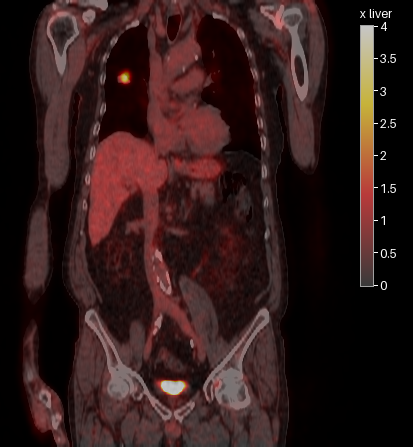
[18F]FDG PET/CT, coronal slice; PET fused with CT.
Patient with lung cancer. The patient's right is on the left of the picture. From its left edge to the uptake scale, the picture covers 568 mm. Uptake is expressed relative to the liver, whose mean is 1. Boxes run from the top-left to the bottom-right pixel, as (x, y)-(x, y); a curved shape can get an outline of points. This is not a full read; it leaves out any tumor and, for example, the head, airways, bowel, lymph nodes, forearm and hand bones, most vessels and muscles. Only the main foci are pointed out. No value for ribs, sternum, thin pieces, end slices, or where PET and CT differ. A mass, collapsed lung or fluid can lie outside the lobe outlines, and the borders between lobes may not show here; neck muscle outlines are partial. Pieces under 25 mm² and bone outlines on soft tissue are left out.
The plane lies in the middle of the trunk.
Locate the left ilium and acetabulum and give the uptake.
Outline (261, 309) (267, 309) (268, 321) (256, 331) (246, 347) (241, 359) (242, 377) (239, 380) (237, 377) (226, 377) (225, 380) (221, 381) (220, 387) (216, 387) (215, 390) (213, 388) (212, 399) (206, 399) (203, 390) (205, 381) (210, 377) (211, 372) (221, 365) (228, 353) (246, 337) (247, 331) (251, 330) (251, 325) (257, 318) (258, 313) (261, 312); mean uptake 0.3 times the liver's.
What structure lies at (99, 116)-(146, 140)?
Right lower lobe, mean uptake 0.2 times the liver's.
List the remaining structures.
Left ventricle: (189, 113)-(222, 149); mean uptake 0.8 times the liver's
Left iliac vein: outline (166, 303) (175, 303) (180, 312) (184, 313) (195, 337) (202, 344) (204, 350) (203, 362) (200, 362) (198, 358) (198, 350) (193, 338) (189, 337) (189, 334) (185, 333) (184, 330) (181, 330) (178, 322) (166, 312) (164, 308)
Aorta: (164, 41)-(197, 87) and (152, 250)-(170, 293) and (160, 91)-(168, 105); mean uptake 0.7 times the liver's
Right ribs: (127, 22)-(138, 27) and (110, 38)-(116, 46) and (103, 53)-(108, 62) and (100, 75)-(104, 83) and (100, 103)-(105, 115) and (93, 125)-(99, 133) and (90, 147)-(94, 158) and (86, 172)-(89, 183) and (83, 200)-(86, 208)
Right gluteus minimus: (91, 331)-(103, 377); mean uptake 0.3 times the liver's
Left gluteus minimus: (245, 341)-(258, 387); mean uptake 0.3 times the liver's
Left lower lobe: (225, 100)-(260, 155); mean uptake 0.2 times the liver's
Left ribs: (213, 13)-(227, 21) and (237, 28)-(244, 40) and (246, 50)-(250, 55) and (251, 69)-(256, 77) and (255, 97)-(259, 105) and (257, 119)-(262, 127) and (260, 138)-(265, 149) and (262, 166)-(266, 177) and (264, 197)-(268, 205) and (265, 228)-(268, 237)
Right common iliac vein: (154, 300)-(162, 315)
Right middle lobe: (103, 94)-(147, 121); mean uptake 0.3 times the liver's
Right gluteus medius: (76, 338)-(92, 380); mean uptake 0.3 times the liver's
Right humerus: (47, 13)-(78, 74); mean uptake 0.2 times the liver's
Right femur: (108, 378)-(128, 399); mean uptake 0.2 times the liver's
Left adrenal gland: (180, 200)-(191, 221)
Left scapula: (257, 0)-(289, 30); mean uptake 0.5 times the liver's
Myocardium: outline (200, 106) (215, 106) (229, 125) (230, 137) (228, 143) (222, 146) (218, 152) (206, 152) (205, 155) (204, 152) (201, 155) (200, 152) (192, 152) (187, 146) (188, 138) (194, 147) (201, 147) (202, 150) (207, 150) (208, 147) (215, 147) (216, 144) (220, 144) (223, 137) (223, 128) (220, 122) (209, 112) (199, 112); mean uptake 0.4 times the liver's
Left humerus: (281, 6)-(307, 99); mean uptake 0.2 times the liver's
Left pubic bone: (175, 400)-(193, 421); mean uptake 0.4 times the liver's
Inferior vena cava: (143, 178)-(163, 299) and (155, 138)-(168, 155); mean uptake 0.8 times the liver's
Right hip bone: outline (89, 309) (93, 309) (93, 312) (96, 313) (108, 340) (113, 344) (121, 365) (131, 369) (132, 372) (136, 372) (150, 396) (155, 397) (162, 406) (166, 406) (169, 409) (170, 415) (165, 421) (147, 396) (134, 399) (132, 394) (129, 393) (129, 388) (126, 387) (122, 380) (118, 380) (117, 377) (111, 377) (102, 341) (86, 321) (86, 313) (89, 312); mean uptake 0.3 times the liver's
Right upper lobe: (104, 25)-(148, 96); mean uptake 0.2 times the liver's
Right iliac artery: (154, 309)-(162, 330)
Right iliopsoas: (107, 325)-(143, 368) and (104, 403)-(122, 424); mean uptake 0.3 times the liver's
Left upper lobe: (197, 19)-(253, 115); mean uptake 0.3 times the liver's
Pancreas: (191, 181)-(214, 202); mean uptake 0.5 times the liver's
Stomach: (176, 159)-(220, 177); mean uptake 1.0 times the liver's
Right atrium: (146, 103)-(181, 149); mean uptake 0.8 times the liver's
Left atrium: (179, 103)-(197, 137); mean uptake 0.7 times the liver's
Right clavicle: (70, 0)-(106, 8)
Right scapula: (53, 0)-(94, 24); mean uptake 0.4 times the liver's
Urinary bladder: (154, 381)-(190, 396); peak above 4 times the liver's mean, the top of the scale
Left femur: (216, 378)-(250, 408); mean uptake 0.1 times the liver's
Portal and splenic vein: (191, 191)-(195, 199)
Right iliac vein: (143, 341)-(150, 362)
Liver: (88, 131)-(167, 246); here 1.0 times the whole liver's mean
Left gluteus medius: (257, 325)-(274, 387); mean uptake 0.3 times the liver's
Left iliopsoas: outline (185, 281) (197, 284) (197, 287) (203, 291) (211, 303) (215, 313) (217, 337) (220, 341) (231, 341) (235, 334) (239, 334) (247, 322) (250, 322) (250, 327) (244, 337) (235, 344) (233, 349) (229, 350) (215, 368) (210, 365) (208, 353) (198, 340) (185, 296) and (228, 416)-(240, 430); mean uptake 0.3 times the liver's
Pulmonary artery: (170, 72)-(202, 93); mean uptake 0.7 times the liver's
There is a focus of increased uptake in the right lung field, in or next to the right upper lobe (peak uptake 3.5 times the liver's mean), at (120, 72)-(130, 83).